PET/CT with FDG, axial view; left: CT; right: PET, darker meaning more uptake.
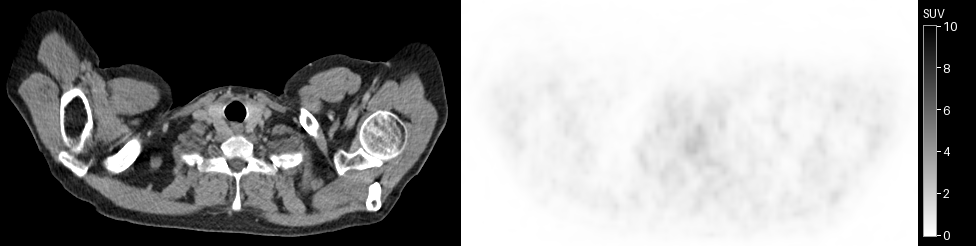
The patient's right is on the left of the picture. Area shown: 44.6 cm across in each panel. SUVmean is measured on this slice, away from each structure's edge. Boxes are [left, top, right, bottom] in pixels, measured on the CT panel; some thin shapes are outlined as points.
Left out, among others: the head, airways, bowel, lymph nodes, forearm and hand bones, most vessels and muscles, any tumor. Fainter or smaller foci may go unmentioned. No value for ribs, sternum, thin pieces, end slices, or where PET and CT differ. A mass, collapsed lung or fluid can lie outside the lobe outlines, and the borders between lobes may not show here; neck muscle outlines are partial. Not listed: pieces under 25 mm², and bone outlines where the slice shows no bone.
Level of the thoracic inlet.
Structures:
- Left thyroid lobe: [246, 103, 261, 131]; SUVmean 1.1
- Right thyroid lobe: [208, 104, 227, 131]; SUVmean 1.1
- Left deep back muscles: [243, 173, 272, 206]; SUVmean 1.0
- Right deep back muscles: [197, 173, 229, 201]; SUVmean 0.9
- Left clavicle: [299, 109, 318, 137]
- Right clavicle: [104, 140, 140, 172]; SUVmean 0.7
- Left humerus: [359, 110, 405, 161]; SUVmean 0.4
- Right humerus: [60, 88, 92, 154]; SUVmean 0.4
- Left scapula: [335, 147, 383, 174] and [366, 183, 381, 210]; SUVmean 0.9
- Right scapula: [59, 148, 86, 176]
- Vertebrae (parts of two levels): [220, 136, 252, 157] and outline 250,155 254,159 275,165 276,171 275,174 253,169 242,172 238,179 239,207 233,207 237,195 237,179 234,173 241,173 243,168 247,169 250,161 245,156 and [197, 158, 229, 172]; SUVmean 1.8
- Right rib: [183, 155, 202, 164]
- Left rib: [271, 155, 301, 167]